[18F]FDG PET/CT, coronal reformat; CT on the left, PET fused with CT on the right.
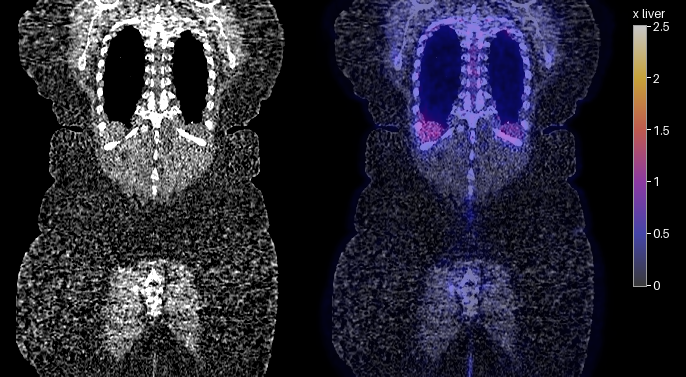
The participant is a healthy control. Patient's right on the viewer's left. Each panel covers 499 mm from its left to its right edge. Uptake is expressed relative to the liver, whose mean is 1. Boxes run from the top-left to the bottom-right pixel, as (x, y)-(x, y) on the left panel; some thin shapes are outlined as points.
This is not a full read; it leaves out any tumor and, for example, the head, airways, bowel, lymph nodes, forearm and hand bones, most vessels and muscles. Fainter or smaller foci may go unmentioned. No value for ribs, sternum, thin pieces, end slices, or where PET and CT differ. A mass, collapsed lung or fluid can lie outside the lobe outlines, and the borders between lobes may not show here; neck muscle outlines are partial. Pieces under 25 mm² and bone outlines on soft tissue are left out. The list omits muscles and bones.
The plane lies in the back part of the trunk.
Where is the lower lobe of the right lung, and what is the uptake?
At (102, 45)-(143, 127); about 0.4 x liver.
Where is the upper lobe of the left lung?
At (182, 34)-(192, 37).
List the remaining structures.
Lower lobe of the left lung: (173, 37)-(207, 121); about 0.4 x liver
Liver: (110, 123)-(122, 131)
Upper lobe of the right lung: (108, 26)-(142, 50); about 0.4 x liver